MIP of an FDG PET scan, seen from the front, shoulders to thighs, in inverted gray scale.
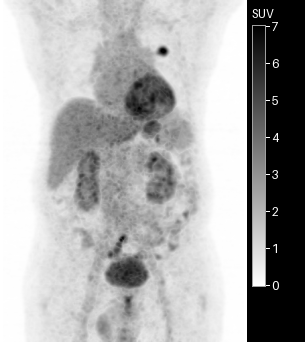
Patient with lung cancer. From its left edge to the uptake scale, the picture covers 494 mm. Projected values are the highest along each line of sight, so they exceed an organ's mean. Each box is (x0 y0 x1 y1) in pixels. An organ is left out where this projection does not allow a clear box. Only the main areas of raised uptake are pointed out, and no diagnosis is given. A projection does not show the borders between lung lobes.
The heart is at (92 65 176 122), peak above the display maximum of SUV 7. Liver (45 98 148 191): around SUV 3.1 as projected. Left kidney (141 149 179 206): SUV up to 6.3 here. Right kidney, (68 146 101 213), SUV up to 5.3 here. The bladder is at (104 254 148 290), SUV up to 6.4 here.
There is a focus of increased uptake in the left lung field, in or next to the lower lobe of the left lung (peak above the display maximum of SUV 7), at (156 46 167 56).
Further increased uptake at (115 235 125 248), (124 296 131 309), (113 246 120 255) and (107 251 112 258) (brightest of these: SUV up to 6.6 here) lies outside the named organs, though on this projection it may overlap them.